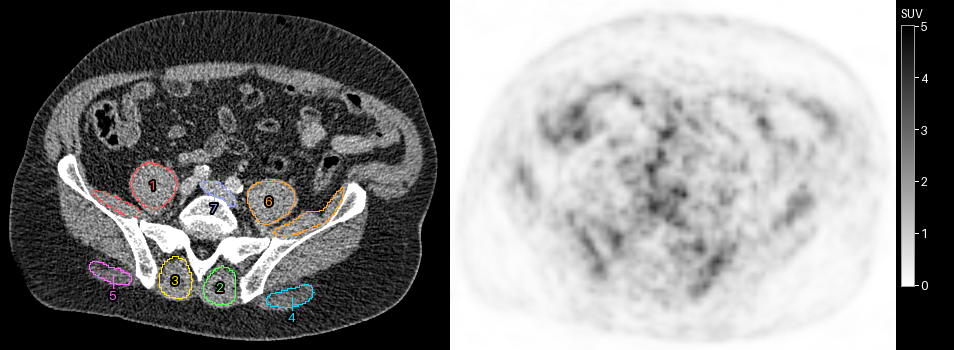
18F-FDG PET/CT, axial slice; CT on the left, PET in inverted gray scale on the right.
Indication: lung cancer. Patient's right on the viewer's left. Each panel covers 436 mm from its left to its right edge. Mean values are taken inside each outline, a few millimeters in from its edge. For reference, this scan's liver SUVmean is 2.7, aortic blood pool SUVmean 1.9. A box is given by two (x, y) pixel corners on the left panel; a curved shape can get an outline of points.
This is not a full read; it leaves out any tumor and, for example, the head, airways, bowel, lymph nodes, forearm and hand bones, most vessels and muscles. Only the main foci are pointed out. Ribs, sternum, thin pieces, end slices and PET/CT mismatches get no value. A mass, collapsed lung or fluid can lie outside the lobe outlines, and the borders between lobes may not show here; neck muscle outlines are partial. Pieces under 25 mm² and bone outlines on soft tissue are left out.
The slice passes through the pelvis.
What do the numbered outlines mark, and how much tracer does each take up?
1: right psoas and iliacus, SUVmean about 0.9
2: left deep back muscles, SUVmean about 1.0
3: right deep back muscles, SUVmean about 0.8
4: left gluteus maximus, SUVmean about 0.5
5: right gluteus maximus, SUVmean about 0.4
6: left psoas and iliacus, SUVmean about 1.2
7: left iliac vein, SUVmean about 2.4, similar to the liver
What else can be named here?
Left common iliac artery: (226, 176)-(243, 194)
Right common iliac artery: (193, 165)-(209, 178)
Right common iliac vein: (179, 176)-(195, 195)
Left gluteus medius: (273, 215)-(363, 283); SUVmean about 0.7
Right gluteus medius: (56, 184)-(132, 263); SUVmean about 0.6
Left ilium: outline (350, 182) (355, 182) (365, 191) (365, 204) (359, 214) (338, 221) (292, 247) (271, 268) (263, 282) (262, 292) (244, 303) (239, 286) (241, 278) (252, 269) (272, 239) (300, 238) (325, 224) (340, 206); SUVmean about 2.2
Right ilium: outline (67, 155) (74, 155) (78, 174) (90, 193) (116, 215) (137, 221) (157, 268) (151, 287) (144, 286) (136, 275) (135, 255) (119, 225) (62, 180) (58, 164); SUVmean about 1.9
Sacrum: outline (141, 221) (182, 230) (188, 236) (192, 254) (199, 261) (212, 257) (221, 243) (219, 238) (268, 238) (269, 241) (262, 251) (235, 263) (219, 254) (198, 280) (190, 266) (186, 248) (176, 246) (171, 252) (162, 251) (154, 238) (142, 232); SUVmean about 2.1
Vertebra: (179, 196)-(235, 230); SUVmean about 2.8